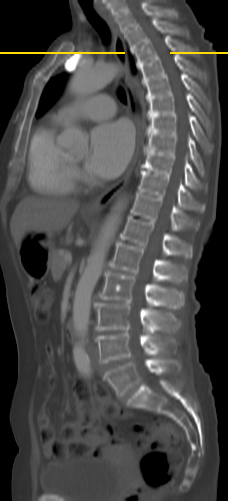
Sagittal CT along the spine; the yellow line, broken over the vertebra, marks the level of the next picture.
The line crosses the T3 vertebral body.
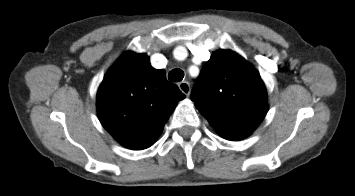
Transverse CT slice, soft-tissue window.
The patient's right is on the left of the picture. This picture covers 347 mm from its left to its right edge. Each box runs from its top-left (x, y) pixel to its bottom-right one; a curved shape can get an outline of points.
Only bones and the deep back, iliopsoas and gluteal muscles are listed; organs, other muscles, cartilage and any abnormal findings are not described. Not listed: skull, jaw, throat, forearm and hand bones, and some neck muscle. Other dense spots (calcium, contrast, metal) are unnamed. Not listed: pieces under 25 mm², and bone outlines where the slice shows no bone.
| Structure | Location |
|---|---|
| T3 | (172, 101) to (198, 127) and (182, 141) to (195, 167) |
| part of T4 | (159, 133) to (181, 155) and (201, 139) to (215, 149) and (192, 130) to (200, 140) |
| left rib 1 | (221, 35) to (245, 57) |
| left rib 2 | (259, 68) to (272, 90) |
| left rib 3 | (266, 108) to (274, 124) |
| left rib 4 | outline (203, 127) (226, 141) (240, 142) (257, 138) (243, 149) (227, 149) (217, 146) (205, 133) |
| right rib 1 | (127, 38) to (141, 52) |
| right rib 2 | (90, 73) to (103, 97) |
| right rib 3 | (92, 115) to (101, 132) |
| right rib 4 | outline (169, 126) (168, 136) (152, 155) (129, 158) (113, 149) (120, 147) (135, 151) (145, 150) (155, 144) |
| sternum | (154, 22) to (206, 43) |
| left clavicle | (201, 39) to (212, 49) |
| left scapula | outline (303, 107) (311, 108) (313, 113) (299, 123) (292, 138) (280, 147) (279, 165) (270, 168) (263, 163) (253, 163) (244, 168) (245, 160) (271, 152) (291, 134) (297, 113) |
| right scapula | outline (53, 111) (63, 113) (69, 136) (91, 157) (114, 164) (119, 171) (116, 173) (111, 169) (100, 169) (94, 172) (86, 169) (87, 156) (67, 138) (63, 126) (51, 118) |
| left paraspinal muscles | (193, 145) to (217, 164) |
| right paraspinal muscles | (159, 147) to (185, 167) |